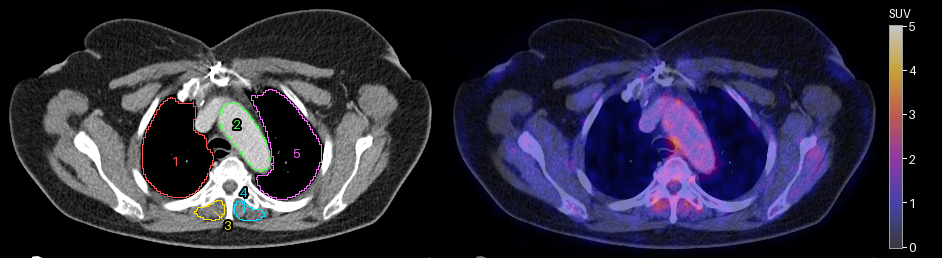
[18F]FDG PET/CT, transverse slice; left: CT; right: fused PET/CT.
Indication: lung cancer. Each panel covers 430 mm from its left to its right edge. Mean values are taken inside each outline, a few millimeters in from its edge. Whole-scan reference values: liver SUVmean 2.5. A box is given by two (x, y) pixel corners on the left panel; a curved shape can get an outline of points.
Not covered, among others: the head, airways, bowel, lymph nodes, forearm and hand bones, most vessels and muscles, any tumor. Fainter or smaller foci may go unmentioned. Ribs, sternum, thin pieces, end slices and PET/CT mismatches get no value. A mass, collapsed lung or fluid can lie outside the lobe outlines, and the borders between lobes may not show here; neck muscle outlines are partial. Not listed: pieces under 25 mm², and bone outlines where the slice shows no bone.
The slice passes through the chest.
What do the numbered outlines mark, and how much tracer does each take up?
1: right upper lobe, SUVmean 0.5, well below the liver
2: aorta, SUVmean 1.6, below the liver
3: right deep back muscles, SUVmean 1.6
4: left deep back muscles, SUVmean 1.5
5: left upper lobe, SUVmean 0.6, well below the liver
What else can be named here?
Left scapula: outline (368, 135) (371, 144) (361, 153) (357, 169) (343, 192) (343, 207) (325, 217) (325, 207) (354, 170) (357, 141); SUVmean 1.1
Right scapula: outline (80, 132) (94, 142) (105, 176) (140, 206) (141, 216) (116, 209) (118, 201) (113, 190) (94, 161) (75, 145); SUVmean 1.2
Sternum: (200, 63)-(251, 94)
Vertebrae (parts of two levels): (214, 158)-(246, 179) and (202, 180)-(224, 205) and (234, 181)-(258, 208) and (225, 195)-(235, 222)
Right ribs: (177, 90)-(184, 100) and (139, 100)-(156, 135) and (134, 170)-(148, 193) and outline (211, 173) (215, 177) (214, 184) (199, 203) (179, 210) (167, 207) (169, 203) (186, 200) (200, 191) (208, 183)
Left ribs: (282, 86)-(307, 117) and (321, 141)-(330, 173) and outline (248, 176) (258, 191) (273, 200) (293, 203) (307, 198) (307, 201) (298, 208) (287, 211) (262, 205) (246, 188) (245, 180)